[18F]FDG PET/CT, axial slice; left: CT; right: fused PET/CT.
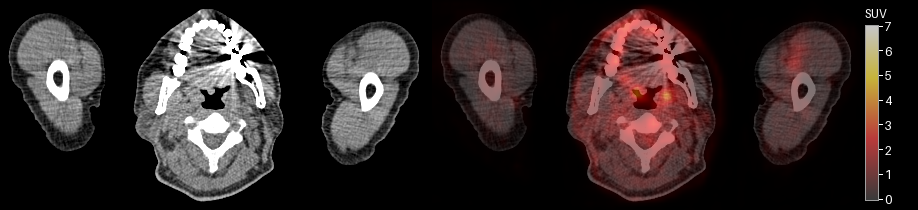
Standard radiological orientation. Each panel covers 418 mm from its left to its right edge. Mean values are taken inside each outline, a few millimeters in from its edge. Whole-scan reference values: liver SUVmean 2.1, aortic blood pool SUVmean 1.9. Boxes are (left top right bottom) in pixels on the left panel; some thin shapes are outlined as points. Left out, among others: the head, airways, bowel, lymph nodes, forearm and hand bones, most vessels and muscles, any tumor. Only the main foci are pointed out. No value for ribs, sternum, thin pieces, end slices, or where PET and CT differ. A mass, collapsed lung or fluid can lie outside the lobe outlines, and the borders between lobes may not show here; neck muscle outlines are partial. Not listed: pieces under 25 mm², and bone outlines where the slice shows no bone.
Level of the upper cervical spine.
On this slice:
- Left humerus: (359 72 382 111); mean SUV 0.5
- Right humerus: (47 59 68 101); mean SUV 0.8
- Cervical vertebra: outline 213,113 222,117 228,127 223,132 199,130 200,139 209,150 217,150 230,133 237,133 242,139 217,157 215,170 210,172 209,157 189,138 189,130 194,130 198,122 and (186 117 195 124) and (238 120 245 130); mean SUV 1.9
A focus of increased uptake lies at the level of the upper neck, left of the midline, in front of the spine, at (229 91 239 101); SUV up to 3.9 here. There is a focus of increased uptake at the level of the upper neck, near the midline, in front of the spine (SUV up to 3.7 here), at (200 87 210 97).